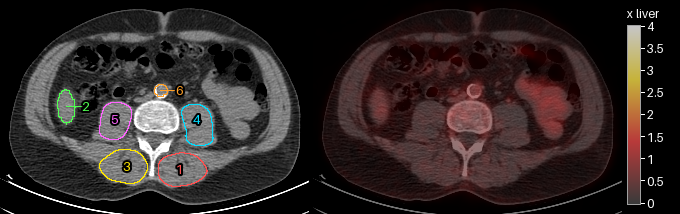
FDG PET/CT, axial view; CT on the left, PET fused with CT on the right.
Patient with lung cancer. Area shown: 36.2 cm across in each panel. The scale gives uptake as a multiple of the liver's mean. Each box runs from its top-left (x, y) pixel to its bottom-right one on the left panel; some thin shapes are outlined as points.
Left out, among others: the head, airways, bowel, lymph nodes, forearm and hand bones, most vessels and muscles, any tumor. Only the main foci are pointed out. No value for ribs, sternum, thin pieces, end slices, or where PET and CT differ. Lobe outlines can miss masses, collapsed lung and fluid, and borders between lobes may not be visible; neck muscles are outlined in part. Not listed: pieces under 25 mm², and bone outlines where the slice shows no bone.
Abdominal level.
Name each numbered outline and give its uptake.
1: left deep back muscles, mean uptake 0.3 times the liver's
2: liver
3: right deep back muscles, mean uptake 0.3 times the liver's
4: left psoas, mean uptake 0.2 times the liver's
5: right psoas, mean uptake 0.3 times the liver's
6: aorta
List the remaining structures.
Vertebra: (134, 101) to (178, 133) and outline (140, 141) (146, 142) (153, 151) (163, 143) (168, 144) (167, 150) (161, 152) (155, 158) (152, 175) (149, 175) (151, 168) (149, 154) (140, 147); mean uptake 0.5 times the liver's